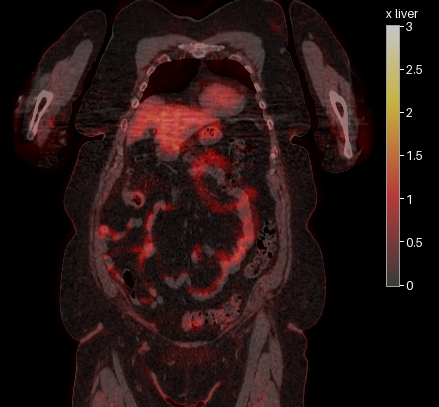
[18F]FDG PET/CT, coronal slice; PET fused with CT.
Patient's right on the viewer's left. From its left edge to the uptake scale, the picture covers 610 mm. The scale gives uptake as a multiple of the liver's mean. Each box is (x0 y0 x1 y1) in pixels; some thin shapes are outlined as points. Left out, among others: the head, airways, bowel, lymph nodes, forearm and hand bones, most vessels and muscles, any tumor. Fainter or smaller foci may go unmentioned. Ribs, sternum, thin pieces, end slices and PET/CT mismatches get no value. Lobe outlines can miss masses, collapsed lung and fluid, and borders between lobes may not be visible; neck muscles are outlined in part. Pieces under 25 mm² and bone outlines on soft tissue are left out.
The plane lies in the front part of the trunk.
| Structure | Location | Uptake |
|---|---|---|
| liver | (126 98 213 145) | here 1.0 times the whole liver's mean |
| right middle lobe | (144 73 190 99) | mean uptake 0.2 times the liver's |
| left upper lobe | (207 61 254 91) | mean uptake 0.2 times the liver's |
| right upper lobe | (156 61 198 78) | mean uptake 0.1 times the liver's |
| pancreas | (183 155 189 163) | - |
| stomach | (155 146 179 162) and (198 126 220 145) | mean uptake 0.6 times the liver's |
| right ventricle | (199 83 241 116) | mean uptake 0.6 times the liver's |
| left humerus | outline 331,89 342,97 346,105 347,135 351,149 349,157 344,154 346,136 331,104 | mean uptake 0.3 times the liver's |
| right humerus | (29 89 52 138) | mean uptake 0.3 times the liver's |
| sternum | (189 42 207 58) | - |
| right ribs | (162 54 168 59) and (147 67 154 74) and (140 83 146 90) and (132 98 138 107) and (120 120 125 129) | - |
| left ribs | (245 66 251 72) and (255 83 259 90) and (259 101 265 107) and (267 120 272 129) and (271 146 277 157) | - |